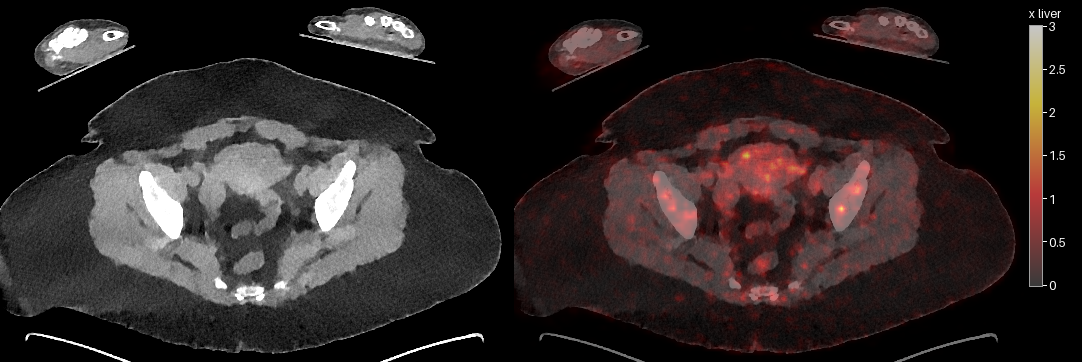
PET/CT with FDG, axial view; left: CT; right: fused PET/CT.
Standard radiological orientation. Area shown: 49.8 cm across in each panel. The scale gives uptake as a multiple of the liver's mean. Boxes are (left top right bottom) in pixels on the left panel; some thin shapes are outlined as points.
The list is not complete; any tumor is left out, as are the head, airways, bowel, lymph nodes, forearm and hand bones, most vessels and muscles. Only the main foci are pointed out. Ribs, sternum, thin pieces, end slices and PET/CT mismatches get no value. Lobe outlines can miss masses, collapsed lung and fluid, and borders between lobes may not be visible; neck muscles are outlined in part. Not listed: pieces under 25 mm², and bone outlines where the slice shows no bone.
Pelvic level.
Outlined structures:
Left external iliac artery: (301 165 310 173)
Right external iliac artery: (181 166 188 175)
Left external iliac vein: (294 173 305 193)
Right external iliac vein: (186 171 199 185)
Left gluteus maximus: outline 394,219 400,223 400,238 390,250 332,276 310,292 292,293 292,283 318,260 338,246 356,242; mean uptake 0.2 times the liver's
Right gluteus maximus: outline 98,231 113,234 149,253 197,271 210,280 222,298 208,298 170,279 118,261 101,249; mean uptake 0.2 times the liver's
Left gluteus medius: (341 157 400 238); mean uptake 0.2 times the liver's
Right gluteus medius: (94 173 142 238) and (152 242 162 247); mean uptake 0.2 times the liver's
Left gluteus minimus: (345 160 374 219); mean uptake 0.2 times the liver's
Right gluteus minimus: outline 121,171 133,174 140,198 157,229 144,224 127,201 121,184; mean uptake 0.2 times the liver's
Left iliopsoas: (304 145 356 193); mean uptake 0.2 times the liver's
Right iliopsoas: (134 156 185 199); mean uptake 0.2 times the liver's
Left ilium: (315 161 355 231); mean uptake 0.6 times the liver's
Right ilium: (140 172 182 238); mean uptake 0.5 times the liver's
Sacrum: (233 287 264 301) and (215 279 226 287) and (275 282 284 287)